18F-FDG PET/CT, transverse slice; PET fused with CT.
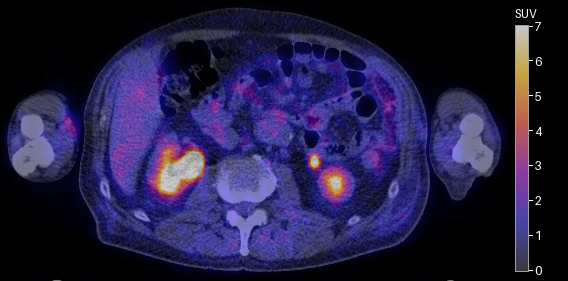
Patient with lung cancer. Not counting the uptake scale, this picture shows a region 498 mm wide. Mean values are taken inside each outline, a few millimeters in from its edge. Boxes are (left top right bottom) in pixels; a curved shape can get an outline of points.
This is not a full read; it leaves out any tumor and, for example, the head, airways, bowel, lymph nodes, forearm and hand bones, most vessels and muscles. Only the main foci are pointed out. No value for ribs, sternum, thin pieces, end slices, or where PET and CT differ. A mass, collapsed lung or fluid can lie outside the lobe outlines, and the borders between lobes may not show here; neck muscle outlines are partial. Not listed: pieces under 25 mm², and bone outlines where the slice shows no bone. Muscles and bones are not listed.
The slice passes through the abdomen.
| Structure | Location | Uptake |
|---|---|---|
| left kidney | (318 167 354 202) | SUVmean about 4.5 |
| right kidney | (146 132 194 194) | SUVmean about 5.2 |
| liver | (109 58 159 194) | SUVmean about 1.9 |
| aorta | (254 119 293 145) | SUVmean about 1.7 |
| inferior vena cava | (214 127 239 148) | SUVmean about 1.5 |
On PET there is increased uptake at (324 173 343 195), in or next to the left kidney (peak over SUV 7, where the scale ends). Increased uptake in or close to the right kidney lies at (156 148 204 194); peak over SUV 7, where the scale ends.
There is also increased uptake at (309 154 319 168) (peak over SUV 7, where the scale ends).